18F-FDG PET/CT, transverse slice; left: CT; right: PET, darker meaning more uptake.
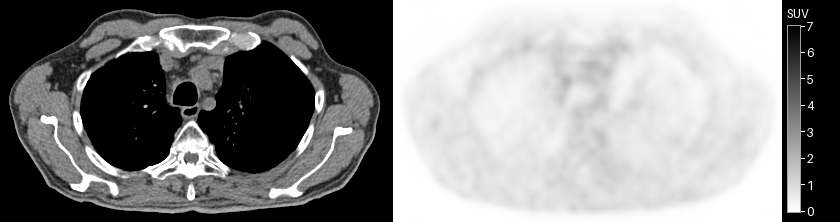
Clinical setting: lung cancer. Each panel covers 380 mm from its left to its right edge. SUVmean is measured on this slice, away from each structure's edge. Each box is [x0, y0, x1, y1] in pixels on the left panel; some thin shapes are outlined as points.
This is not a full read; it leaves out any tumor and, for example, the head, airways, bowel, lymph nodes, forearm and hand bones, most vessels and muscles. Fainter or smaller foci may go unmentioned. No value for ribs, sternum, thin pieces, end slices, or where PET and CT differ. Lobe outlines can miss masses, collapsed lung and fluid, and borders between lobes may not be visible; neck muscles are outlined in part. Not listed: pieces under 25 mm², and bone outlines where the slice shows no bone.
The slice passes through the chest.
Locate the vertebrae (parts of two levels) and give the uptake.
At [174, 122, 207, 152] and [155, 151, 224, 178] and [188, 183, 194, 199]; SUVmean 1.1.
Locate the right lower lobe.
Outline 171,140 167,155 160,161 140,169 125,169 126,166 153,153 155,149.
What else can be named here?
Sternum: [166, 25, 229, 51]
Right deep back muscles: [155, 176, 185, 195]; SUVmean 1.1
Right scapula: outline 42,116 55,117 57,138 76,165 88,174 99,178 105,176 116,185 116,193 98,181 92,181 84,190 71,186 81,180 81,175 58,145 54,127 44,123
Left deep back muscles: [195, 176, 225, 196]; SUVmean 1.0
Left scapula: outline 337,127 350,128 351,131 336,137 327,158 298,184 300,194 270,196 272,188 285,189 291,186 323,160 331,147
Left ribs: [246, 33, 259, 50] and [291, 57, 307, 73] and [315, 91, 322, 112] and [297, 126, 312, 155] and [207, 147, 225, 169]
Right upper lobe: [81, 53, 180, 169]; SUVmean 0.5
Right clavicle: [165, 42, 176, 49]
Left upper lobe: [201, 67, 303, 172]; SUVmean 0.7
Right ribs: [116, 37, 151, 58] and [77, 73, 90, 90] and [74, 113, 82, 135] and [86, 148, 119, 175] and [141, 150, 175, 173]